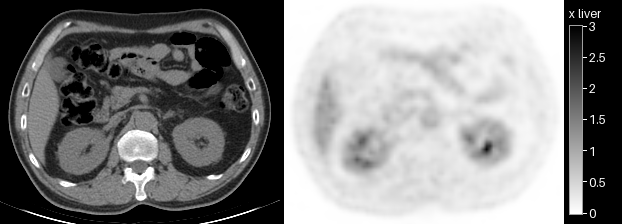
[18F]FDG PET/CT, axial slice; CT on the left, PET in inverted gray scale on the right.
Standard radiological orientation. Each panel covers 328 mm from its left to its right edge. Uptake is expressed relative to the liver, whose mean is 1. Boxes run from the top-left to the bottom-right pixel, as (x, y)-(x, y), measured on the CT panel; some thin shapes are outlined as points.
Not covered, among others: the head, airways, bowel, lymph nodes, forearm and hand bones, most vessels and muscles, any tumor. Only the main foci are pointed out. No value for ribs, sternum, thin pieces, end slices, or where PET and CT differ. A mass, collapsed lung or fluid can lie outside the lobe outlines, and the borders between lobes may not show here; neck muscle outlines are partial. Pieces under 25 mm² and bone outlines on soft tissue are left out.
The slice passes through the abdomen.
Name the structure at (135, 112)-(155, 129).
Aorta, about 0.8 x liver.
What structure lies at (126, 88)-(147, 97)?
Portal or splenic vein.
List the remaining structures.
IVC: (111, 112)-(123, 120)
Left paraspinal muscles: (147, 173)-(205, 199); about 0.3 x liver
Left adrenal: (162, 111)-(174, 119)
Left psoas muscle: (161, 144)-(169, 162)
Liver: (28, 59)-(59, 162); mean uptake on this slice 1.0 times the whole liver's mean
Right paraspinal muscles: (74, 177)-(133, 202); about 0.4 x liver
Left ribs: (247, 79)-(255, 89) and (253, 110)-(258, 123) and (241, 149)-(250, 161) and (208, 175)-(221, 179)
Left kidney: (172, 118)-(224, 166); about 1.1 x liver
Right ribs: (22, 83)-(28, 96) and (21, 115)-(25, 128) and (29, 154)-(37, 166) and (60, 181)-(74, 186)
Vertebrae (parts of two levels): (147, 167)-(154, 178) and (122, 168)-(130, 182) and (129, 173)-(149, 199)
Right psoas muscle: (109, 149)-(116, 166)
Pancreas: (105, 86)-(129, 108); about 0.6 x liver
Right kidney: (58, 127)-(109, 174); about 1.3 x liver
Gallbladder: (50, 57)-(65, 80); about 0.4 x liver
On PET there is increased uptake at (199, 144)-(206, 152), in or next to the left kidney (up to 2.9 x liver).